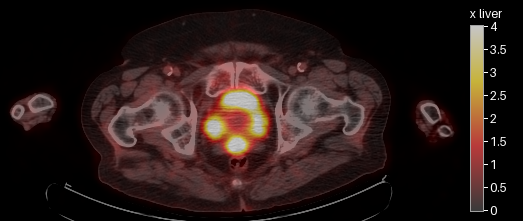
[18F]FDG PET/CT, axial slice; PET fused with CT.
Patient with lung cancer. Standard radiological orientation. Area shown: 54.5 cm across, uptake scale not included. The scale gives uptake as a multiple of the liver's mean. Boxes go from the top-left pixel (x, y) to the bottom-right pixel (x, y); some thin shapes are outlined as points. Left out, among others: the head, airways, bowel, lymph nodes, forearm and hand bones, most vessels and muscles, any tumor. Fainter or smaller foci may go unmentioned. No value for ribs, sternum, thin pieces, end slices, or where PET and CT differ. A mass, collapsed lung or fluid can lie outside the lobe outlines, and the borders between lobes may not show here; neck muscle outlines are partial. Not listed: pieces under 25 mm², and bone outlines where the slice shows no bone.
The slice passes through the pelvis.
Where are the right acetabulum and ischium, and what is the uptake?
At (161, 102) to (196, 155); mean uptake 0.3 times the liver's.
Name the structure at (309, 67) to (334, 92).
Left iliopsoas, mean uptake 0.3 times the liver's.
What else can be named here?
Right femur: (108, 90) to (183, 146); mean uptake 0.2 times the liver's
Urinary bladder: (222, 91) to (254, 110) and (246, 130) to (253, 134); peak above 4 times the liver's mean, the top of the scale
Right pubic bone: (205, 62) to (233, 96); mean uptake 0.8 times the liver's
Right femoral vein: (174, 68) to (179, 75)
Left pubic bone: (235, 62) to (280, 93); mean uptake 0.6 times the liver's
Right iliopsoas: (137, 74) to (162, 93); mean uptake 0.4 times the liver's
Coccyx or lowest sacrum: (233, 180) to (241, 186)
Left femoral vein: (288, 66) to (296, 74)
Left acetabulum and ischium: (275, 89) to (311, 153); mean uptake 0.4 times the liver's
Right femoral artery: (163, 66) to (171, 74)
Left gluteus maximus: outline (338, 137) (358, 141) (355, 149) (359, 153) (357, 162) (349, 166) (339, 164) (336, 168) (326, 170) (277, 195) (254, 195) (255, 186) (274, 171) (288, 163) (328, 152) (331, 142); mean uptake 0.3 times the liver's
Left femur: (287, 85) to (363, 134); mean uptake 0.1 times the liver's
Right gluteus maximus: (119, 151) to (222, 200); mean uptake 0.3 times the liver's
Left femoral artery: (297, 63) to (306, 71)
Increased uptake in or close to the urinary bladder lies at (204, 89) to (268, 154); peak above 4 times the liver's mean, the top of the scale.